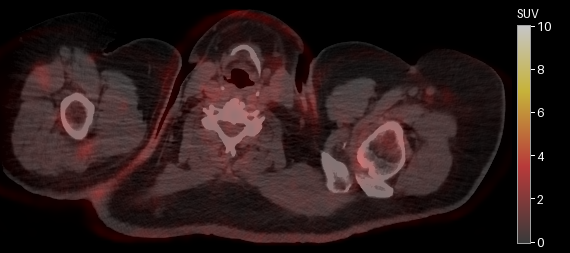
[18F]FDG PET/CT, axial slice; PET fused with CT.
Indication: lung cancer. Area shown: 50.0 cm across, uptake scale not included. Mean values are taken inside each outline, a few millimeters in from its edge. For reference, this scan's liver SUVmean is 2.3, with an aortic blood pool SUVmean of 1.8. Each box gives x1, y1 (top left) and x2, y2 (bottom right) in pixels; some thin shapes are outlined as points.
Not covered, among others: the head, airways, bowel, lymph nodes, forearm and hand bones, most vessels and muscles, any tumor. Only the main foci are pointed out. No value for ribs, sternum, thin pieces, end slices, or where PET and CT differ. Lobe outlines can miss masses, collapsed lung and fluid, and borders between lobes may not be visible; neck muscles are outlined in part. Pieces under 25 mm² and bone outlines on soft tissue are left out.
Middle of the neck.
| Structure | Location | Uptake |
|---|---|---|
| left clavicle | x1=322 y1=154 x2=351 y2=191 | SUVmean 0.6 |
| left humerus | x1=358 y1=121 x2=404 y2=180 | SUVmean 1.1 |
| right humerus | x1=61 y1=92 x2=93 y2=138 | SUVmean 1.0 |
| left scapula | x1=356 y1=169 x2=391 y2=196 | SUVmean 0.7 |
| cervical vertebra | x1=202 y1=100 x2=263 y2=154 | SUVmean 1.2 |